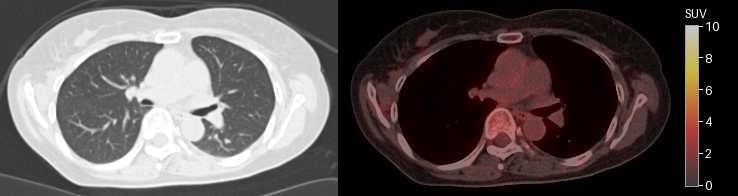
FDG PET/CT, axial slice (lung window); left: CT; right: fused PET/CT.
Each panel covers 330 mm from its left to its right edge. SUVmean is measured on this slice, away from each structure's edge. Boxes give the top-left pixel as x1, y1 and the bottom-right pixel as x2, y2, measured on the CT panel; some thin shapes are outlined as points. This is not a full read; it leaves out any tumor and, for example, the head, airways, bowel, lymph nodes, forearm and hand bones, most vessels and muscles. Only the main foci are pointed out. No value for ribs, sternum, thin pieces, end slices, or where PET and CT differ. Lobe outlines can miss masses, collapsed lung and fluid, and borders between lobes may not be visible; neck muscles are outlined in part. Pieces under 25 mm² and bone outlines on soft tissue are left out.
Chest.
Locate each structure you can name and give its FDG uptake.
Outlined structures:
Left lower lobe: x1=197 y1=120 x2=262 y2=156; SUVmean 0.5
Right lower lobe: x1=57 y1=103 x2=141 y2=162; SUVmean 0.5
Left upper lobe: x1=191 y1=36 x2=274 y2=132; SUVmean 0.4
Right upper lobe: x1=57 y1=40 x2=160 y2=107; SUVmean 0.4
Aorta: x1=154 y1=50 x2=183 y2=79 and x1=181 y1=117 x2=203 y2=139; SUVmean 1.4
Pulmonary artery: x1=143 y1=60 x2=207 y2=102 and x1=212 y1=113 x2=220 y2=122; SUVmean 1.3
Left deep back muscles: x1=166 y1=154 x2=203 y2=173; SUVmean 0.6
Right deep back muscles: x1=128 y1=156 x2=156 y2=175; SUVmean 0.8
Left scapula: x1=269 y1=94 x2=304 y2=146
Right scapula: x1=25 y1=83 x2=46 y2=125
Sternum: x1=155 y1=32 x2=180 y2=42
Vertebra: x1=142 y1=109 x2=181 y2=158 and x1=184 y1=150 x2=191 y2=155; SUVmean 2.3
Right ribs: x1=74 y1=52 x2=93 y2=66 and x1=54 y1=76 x2=63 y2=90 and x1=49 y1=103 x2=54 y2=121 and x1=57 y1=134 x2=71 y2=158 and x1=98 y1=139 x2=142 y2=169
Left ribs: x1=255 y1=53 x2=271 y2=69 and x1=274 y1=85 x2=280 y2=102 and x1=263 y1=117 x2=274 y2=141 and x1=177 y1=132 x2=183 y2=141 and x1=218 y1=153 x2=248 y2=165